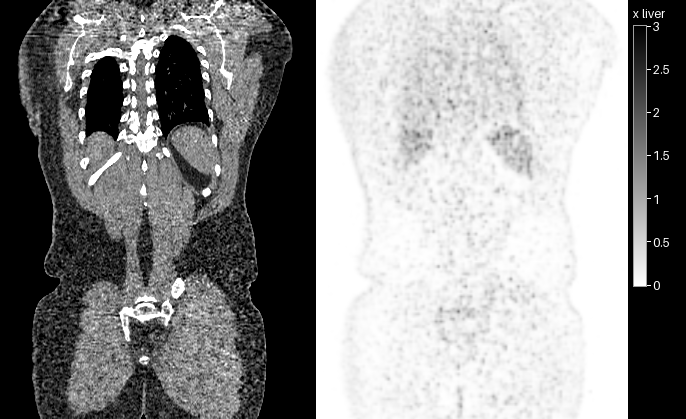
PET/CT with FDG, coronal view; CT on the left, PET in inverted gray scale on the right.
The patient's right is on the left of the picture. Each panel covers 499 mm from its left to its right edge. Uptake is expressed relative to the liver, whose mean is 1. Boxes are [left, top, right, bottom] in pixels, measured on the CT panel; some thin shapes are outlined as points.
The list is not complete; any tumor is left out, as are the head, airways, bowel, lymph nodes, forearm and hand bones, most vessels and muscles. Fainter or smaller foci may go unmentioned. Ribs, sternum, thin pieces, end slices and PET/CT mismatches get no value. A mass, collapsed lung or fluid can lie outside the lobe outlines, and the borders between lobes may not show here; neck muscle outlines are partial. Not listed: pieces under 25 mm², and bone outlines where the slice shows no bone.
The plane lies in the back part of the trunk.
| Structure | Location | Uptake |
|---|---|---|
| liver | [86, 133, 112, 165] | here 0.8 times the whole liver's mean |
| left lower lobe | [154, 40, 209, 137] | mean uptake 0.4 times the liver's |
| right lower lobe | [84, 57, 122, 138] | mean uptake 0.5 times the liver's |
| left upper lobe | outline 169,37 179,37 193,48 193,52 200,64 200,75 178,52 175,44 168,39 | - |
| spleen | [171, 127, 214, 175] | mean uptake 0.7 times the liver's |
| left deep back muscles | [147, 152, 191, 298] and [144, 7, 163, 37] | mean uptake 0.2 times the liver's |
| right deep back muscles | [87, 145, 140, 242] and [119, 12, 139, 47] and [124, 264, 142, 302] | mean uptake 0.2 times the liver's |
| left gluteus maximus | [155, 280, 238, 418] | mean uptake 0.2 times the liver's |
| right gluteus maximus | [72, 283, 130, 408] | mean uptake 0.1 times the liver's |
| left ilium | [171, 278, 184, 296] | mean uptake 0.4 times the liver's |
| sacrum and coccyx | [120, 296, 171, 340] and [140, 356, 148, 362] | mean uptake 0.5 times the liver's |
| left scapula | outline 218,0 221,0 221,3 211,16 210,22 213,23 220,35 221,40 223,41 223,66 228,72 231,72 231,81 229,87 227,87 227,79 221,74 223,59 222,45 221,41 216,36 216,32 213,31 214,25 208,22 205,18 190,17 185,20 182,15 209,15 213,11 214,6 | - |
| right scapula | outline 76,15 90,21 84,23 84,34 77,38 73,47 73,63 68,66 68,75 71,83 70,87 65,90 69,53 74,41 82,31 79,23 74,20 and [95, 18, 101, 24] | - |
| vertebrae (parts of 11 levels) | [141, 15, 143, 21] and [139, 29, 143, 36] and [121, 35, 123, 40] and [131, 37, 158, 50] and [143, 48, 151, 59] and [120, 51, 139, 63] and [129, 62, 134, 74] and [145, 62, 149, 74] and [131, 79, 135, 90] and [145, 81, 149, 91] and [131, 97, 135, 107] and [147, 97, 150, 104] and [127, 111, 139, 132] and [146, 111, 153, 129] and [124, 129, 156, 151] and [157, 152, 162, 159] and [141, 161, 146, 170] and [141, 186, 145, 194] | mean uptake 0.5 times the liver's |
| right ribs | [85, 48, 121, 62] and [119, 63, 128, 71] and [82, 69, 90, 78] and [123, 79, 129, 87] and [80, 88, 86, 97] and [123, 95, 129, 104] and [79, 108, 83, 118] and [121, 111, 128, 121] and [116, 130, 125, 140] and [80, 132, 84, 143] and outline 117,152 120,154 117,159 105,167 97,176 95,181 90,184 89,180 96,170 104,166 110,157 and [82, 157, 88, 167] | - |
| left ribs | [174, 25, 187, 31] and [159, 34, 167, 40] and [197, 45, 204, 55] and [152, 50, 158, 56] and [200, 60, 207, 68] and [149, 64, 154, 72] and [202, 72, 208, 81] and [149, 78, 153, 88] and [204, 89, 209, 99] and [151, 94, 155, 104] and [208, 108, 212, 121] and [152, 110, 157, 119] and [155, 127, 160, 135] and [212, 135, 215, 146] and [163, 148, 168, 156] and [214, 164, 218, 175] and [202, 188, 209, 195] | - |